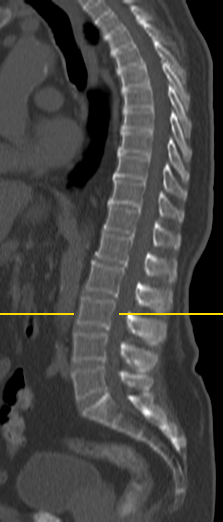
The yellow line on this side view shows where the following axial slice lies.
The slice is at L3.
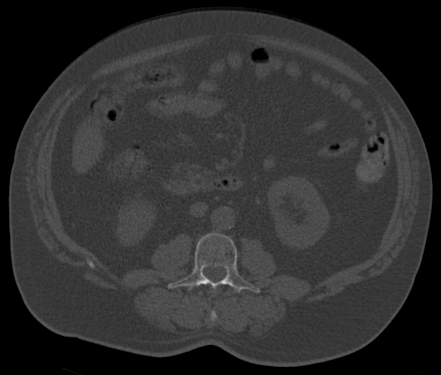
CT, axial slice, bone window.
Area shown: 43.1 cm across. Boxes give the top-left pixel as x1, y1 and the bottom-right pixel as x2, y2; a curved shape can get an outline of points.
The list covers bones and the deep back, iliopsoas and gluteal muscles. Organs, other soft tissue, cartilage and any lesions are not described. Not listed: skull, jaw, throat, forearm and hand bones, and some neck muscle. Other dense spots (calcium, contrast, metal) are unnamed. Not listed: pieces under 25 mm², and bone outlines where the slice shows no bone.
L3 vertebra at x1=169 y1=234 x2=258 y2=291. Left deep back muscles: x1=219 y1=292 x2=280 y2=331. The right deep back muscles are at x1=139 y1=289 x2=208 y2=327. Left psoas: x1=243 y1=240 x2=272 y2=279. Right psoas at x1=153 y1=235 x2=191 y2=277.